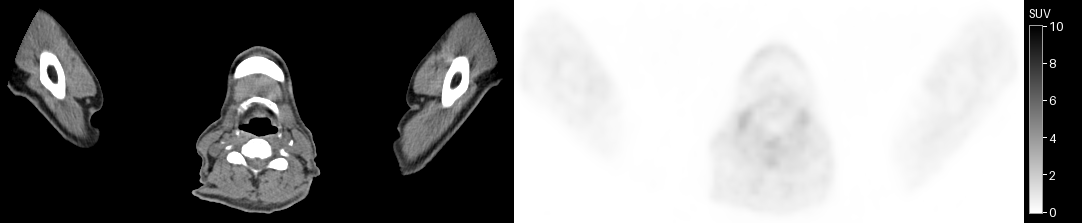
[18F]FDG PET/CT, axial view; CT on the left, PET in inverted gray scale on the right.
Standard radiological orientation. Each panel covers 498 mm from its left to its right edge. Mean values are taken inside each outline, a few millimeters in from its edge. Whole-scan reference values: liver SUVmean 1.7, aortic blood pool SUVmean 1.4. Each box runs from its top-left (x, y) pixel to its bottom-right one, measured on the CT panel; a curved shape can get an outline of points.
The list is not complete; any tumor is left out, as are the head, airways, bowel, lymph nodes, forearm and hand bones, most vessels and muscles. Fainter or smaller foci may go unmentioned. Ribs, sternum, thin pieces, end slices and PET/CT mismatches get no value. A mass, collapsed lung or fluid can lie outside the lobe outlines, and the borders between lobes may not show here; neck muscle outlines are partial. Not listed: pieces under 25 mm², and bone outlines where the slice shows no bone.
Level of the middle cervical spine.
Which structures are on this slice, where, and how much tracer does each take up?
| Structure | Location | Uptake |
|---|---|---|
| left humerus | (441, 57) to (468, 107) | SUVmean about 0.6 |
| right humerus | (40, 52) to (65, 99) | SUVmean about 0.6 |
| cervical vertebrae (parts of two levels) | (243, 139) to (270, 158) and (280, 149) to (287, 155) and (228, 152) to (243, 162) and (272, 159) to (287, 164) and (271, 163) to (287, 168) | SUVmean about 2.0 |